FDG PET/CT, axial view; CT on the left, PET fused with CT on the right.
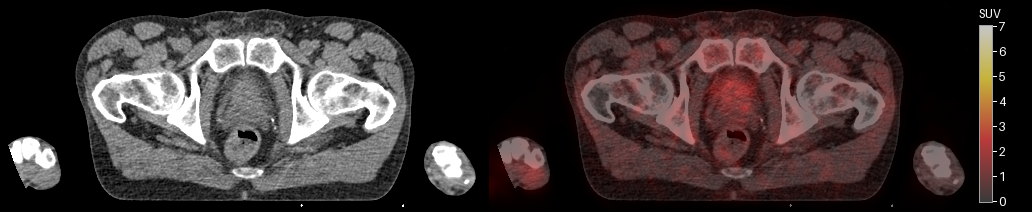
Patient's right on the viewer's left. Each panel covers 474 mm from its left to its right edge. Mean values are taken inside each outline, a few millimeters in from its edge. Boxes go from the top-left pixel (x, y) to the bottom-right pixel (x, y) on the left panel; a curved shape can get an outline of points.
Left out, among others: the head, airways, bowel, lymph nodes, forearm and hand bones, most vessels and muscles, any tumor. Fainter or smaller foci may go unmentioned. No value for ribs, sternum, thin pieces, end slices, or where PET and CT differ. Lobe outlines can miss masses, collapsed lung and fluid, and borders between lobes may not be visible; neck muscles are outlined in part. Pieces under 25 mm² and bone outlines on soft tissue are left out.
Pelvic level.
The urinary bladder is at (234, 76) to (245, 84). Left femoral artery: (311, 40) to (319, 47). Right femoral artery: (171, 39) to (177, 46). Left femoral vein: (300, 40) to (311, 53). Right femoral vein: (178, 37) to (190, 50). Left gluteus maximus (261, 130) to (394, 187): SUVmean 0.6. Right gluteus maximus (101, 125) to (227, 187): SUVmean 0.6. The left iliopsoas is at (323, 42) to (357, 73), SUVmean 0.7. Right iliopsoas (138, 44) to (167, 66): SUVmean 0.7. Left acetabulum, ischium and pubic bone outline (255, 37) (276, 40) (280, 50) (299, 70) (300, 95) (310, 99) (327, 116) (327, 123) (294, 143) (288, 142) (292, 127) (295, 68) (285, 59) (274, 72) (248, 64) (249, 40): SUVmean 1.0. The right acetabulum, ischium and pubic bone are at outline (215, 39) (240, 40) (244, 58) (242, 63) (224, 72) (212, 69) (205, 59) (197, 65) (199, 126) (204, 137) (200, 143) (169, 123) (168, 113) (191, 95) (191, 67) (205, 55), SUVmean 1.1. The coccyx or lowest sacrum is at (234, 168) to (262, 176). The left femur is at (308, 70) to (395, 128), SUVmean 0.5. Right femur, (92, 71) to (184, 122), SUVmean 0.5.